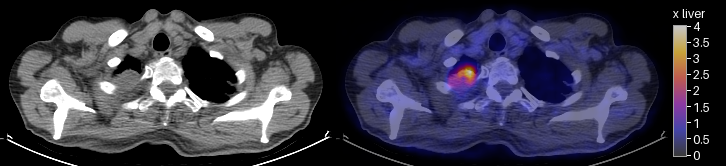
[18F]FDG PET/CT, axial view; left: CT; right: fused PET/CT.
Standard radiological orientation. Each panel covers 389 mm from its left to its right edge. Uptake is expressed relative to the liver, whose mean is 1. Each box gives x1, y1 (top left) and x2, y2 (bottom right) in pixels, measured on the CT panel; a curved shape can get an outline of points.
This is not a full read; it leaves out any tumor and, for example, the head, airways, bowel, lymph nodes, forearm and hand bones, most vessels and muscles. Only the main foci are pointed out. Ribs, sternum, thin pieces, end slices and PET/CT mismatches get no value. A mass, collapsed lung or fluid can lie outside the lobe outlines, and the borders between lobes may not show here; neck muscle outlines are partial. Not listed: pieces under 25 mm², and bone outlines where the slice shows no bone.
The slice passes through the thoracic inlet.
On this slice:
- Left upper lobe: x1=184 y1=49 x2=236 y2=102; mean uptake 0.4 times the liver's
- Right upper lobe: x1=120 y1=57 x2=137 y2=65
- Left thyroid lobe: x1=161 y1=25 x2=176 y2=36
- Right thyroid lobe: x1=146 y1=24 x2=160 y2=37
- Left deep back muscles: x1=172 y1=104 x2=194 y2=128; mean uptake 0.3 times the liver's
- Right deep back muscles: x1=137 y1=103 x2=163 y2=124; mean uptake 0.5 times the liver's
- Left clavicle: x1=195 y1=26 x2=212 y2=40
- Right clavicle: x1=110 y1=30 x2=126 y2=44
- Left scapula: outline 278,86 285,87 290,92 290,97 274,104 265,128 265,142 261,140 262,125 257,119 221,121 230,113 260,106 271,90; mean uptake 0.5 times the liver's
- Right scapula: outline 50,80 57,81 69,96 92,110 70,109 58,138 54,137 54,114 57,106 41,98 41,89; mean uptake 0.5 times the liver's
- Vertebrae (parts of three levels): x1=152 y1=58 x2=171 y2=67 and x1=152 y1=63 x2=181 y2=85 and x1=152 y1=89 x2=162 y2=96 and x1=151 y1=91 x2=164 y2=101 and x1=170 y1=91 x2=198 y2=111 and x1=139 y1=100 x2=151 y2=109 and x1=166 y1=101 x2=174 y2=105; mean uptake 0.7 times the liver's
- Right ribs: x1=108 y1=58 x2=120 y2=66 and x1=142 y1=67 x2=151 y2=79 and x1=100 y1=82 x2=116 y2=93 and x1=124 y1=102 x2=137 y2=108
- Left ribs: x1=210 y1=50 x2=222 y2=58 and x1=236 y1=70 x2=244 y2=83 and outline 185,87 202,100 214,103 212,105 222,104 243,92 245,94 241,99 227,107 200,106 196,104 185,90
A focus of increased uptake lies in the lower neck or upper chest, right of the midline, next to a right rib, at x1=112 y1=64 x2=140 y2=86; peak uptake 3.9 times the liver's mean.